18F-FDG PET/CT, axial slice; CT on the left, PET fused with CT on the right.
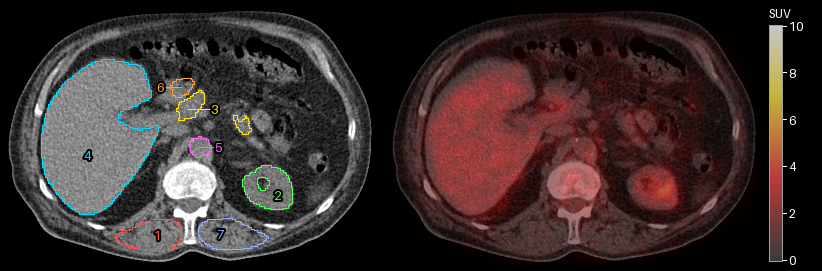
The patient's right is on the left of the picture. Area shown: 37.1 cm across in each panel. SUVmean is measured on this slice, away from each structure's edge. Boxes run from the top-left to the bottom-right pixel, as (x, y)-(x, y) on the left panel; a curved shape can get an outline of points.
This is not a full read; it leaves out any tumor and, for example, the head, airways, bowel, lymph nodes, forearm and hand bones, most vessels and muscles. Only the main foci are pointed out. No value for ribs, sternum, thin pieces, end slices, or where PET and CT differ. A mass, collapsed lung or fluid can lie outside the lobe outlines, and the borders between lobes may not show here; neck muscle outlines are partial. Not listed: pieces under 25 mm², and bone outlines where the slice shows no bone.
Abdomen.
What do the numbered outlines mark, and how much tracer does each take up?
1: right deep back muscles, SUVmean about 0.7
2: left kidney, SUVmean about 2.6, similar to the liver
3: pancreas, SUVmean about 1.4, below the liver
4: liver, SUVmean about 2.3
5: aorta, SUVmean about 1.7, below the liver
6: stomach, SUVmean about 1.0, below the liver
7: left deep back muscles, SUVmean about 0.7
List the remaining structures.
Left adrenal gland: (232, 141)-(243, 146)
Right adrenal gland: (156, 136)-(169, 143)
Inferior vena cava: (162, 122)-(188, 135)
Portal and splenic vein: (130, 112)-(178, 129) and (196, 110)-(203, 117); SUVmean about 1.8, below the liver
Right psoas: (156, 185)-(161, 200)
Vertebra: (162, 161)-(215, 198) and outline (204, 207) (206, 209) (203, 217) (198, 215) (192, 225) (194, 243) (185, 243) (184, 219) (175, 217) (173, 213) (175, 210) (181, 210) (189, 215); SUVmean about 2.0
Right ribs: (36, 104)-(41, 114) and (39, 179)-(51, 197) and (88, 222)-(103, 228)
Left ribs: (349, 119)-(354, 137) and (318, 196)-(332, 212) and (265, 224)-(283, 228)
On PET there is increased uptake at (274, 184)-(286, 195), in or next to the left kidney (peak SUV 4.7 in this picture).